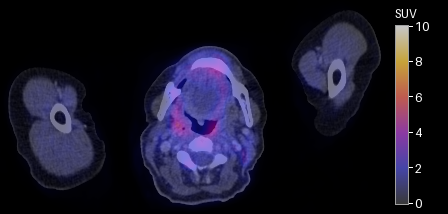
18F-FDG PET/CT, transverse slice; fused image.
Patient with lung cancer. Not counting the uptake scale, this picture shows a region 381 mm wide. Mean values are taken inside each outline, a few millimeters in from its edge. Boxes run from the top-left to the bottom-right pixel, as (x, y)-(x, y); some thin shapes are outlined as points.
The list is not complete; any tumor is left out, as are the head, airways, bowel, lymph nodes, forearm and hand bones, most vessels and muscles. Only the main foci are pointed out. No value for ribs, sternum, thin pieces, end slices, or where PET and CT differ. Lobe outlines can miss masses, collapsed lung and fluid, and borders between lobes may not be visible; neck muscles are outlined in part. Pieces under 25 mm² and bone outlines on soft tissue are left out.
Level of the upper cervical spine.
Left humerus (328, 58)-(345, 97): SUVmean about 0.7. The right humerus is at (50, 103)-(70, 132), SUVmean about 0.6. Cervical vertebrae (parts of two levels) at (189, 137)-(211, 150) and (177, 151)-(187, 159) and (180, 155)-(197, 176) and (209, 155)-(225, 168).
Focal uptake at the level of the upper neck, right of the midline, in front of the spine, at (172, 107)-(186, 133): peak SUV 4.7 in this picture. There is a focus of increased uptake at the level of the upper neck, left of the midline, next to the spine (peak SUV 4.4 in this picture), at (207, 121)-(216, 136). There is a focus of increased uptake at the level of the upper neck, over 4 cm in front of the spine (peak SUV 4.1 in this picture), at (207, 65)-(221, 77).